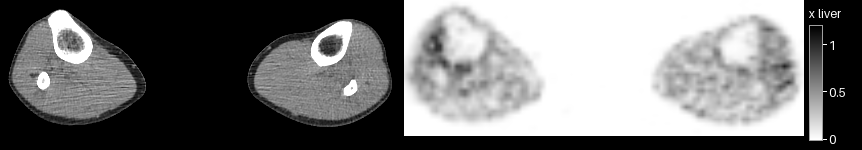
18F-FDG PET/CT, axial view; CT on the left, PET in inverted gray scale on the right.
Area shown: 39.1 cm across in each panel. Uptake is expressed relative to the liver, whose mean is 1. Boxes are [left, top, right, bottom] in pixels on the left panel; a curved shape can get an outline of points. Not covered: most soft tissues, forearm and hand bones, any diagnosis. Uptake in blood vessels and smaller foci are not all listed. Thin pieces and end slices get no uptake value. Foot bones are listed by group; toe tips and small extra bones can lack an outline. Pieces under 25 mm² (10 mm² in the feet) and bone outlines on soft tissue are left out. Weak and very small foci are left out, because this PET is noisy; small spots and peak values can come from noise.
The slice passes through the lower legs.
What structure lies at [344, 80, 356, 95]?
Left fibula.
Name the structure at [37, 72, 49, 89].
Right fibula.
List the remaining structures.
Left tibia: [311, 21, 351, 66]; mean uptake 0.1 times the liver's
Right tibia: [49, 10, 92, 63]; mean uptake 0.1 times the liver's